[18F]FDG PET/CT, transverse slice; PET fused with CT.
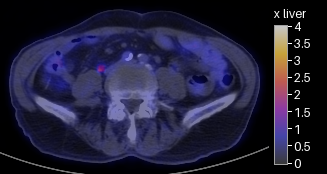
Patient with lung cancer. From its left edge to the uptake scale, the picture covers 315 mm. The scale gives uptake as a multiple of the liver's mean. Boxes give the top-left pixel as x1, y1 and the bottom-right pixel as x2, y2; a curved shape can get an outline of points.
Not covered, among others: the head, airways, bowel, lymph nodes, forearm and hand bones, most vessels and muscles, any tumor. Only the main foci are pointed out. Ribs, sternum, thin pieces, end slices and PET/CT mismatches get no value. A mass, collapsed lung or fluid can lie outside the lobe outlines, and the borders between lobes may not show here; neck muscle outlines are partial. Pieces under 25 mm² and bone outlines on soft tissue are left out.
Level of the iliac crests.
Outlined structures:
Left common iliac artery: x1=137 y1=54 x2=147 y2=61
Right common iliac artery: x1=122 y1=52 x2=131 y2=60
Left common iliac vein: x1=125 y1=61 x2=134 y2=65
Left paraspinal muscles: x1=139 y1=121 x2=181 y2=153; about 0.3 x liver
Right paraspinal muscles: x1=77 y1=120 x2=125 y2=153; about 0.3 x liver
Left psoas muscle: x1=157 y1=68 x2=184 y2=98; about 0.2 x liver
Right psoas muscle: x1=72 y1=71 x2=101 y2=104; about 0.3 x liver
Left iliac bone: outline 229,95 234,97 222,109 190,126 184,122 189,111; about 0.5 x liver
Right iliac bone: outline 38,97 71,113 67,116 68,120 65,121 45,110 36,102
Vertebrae (parts of two levels): x1=107 y1=89 x2=171 y2=118 and x1=113 y1=110 x2=124 y2=120 and x1=137 y1=110 x2=148 y2=117 and x1=129 y1=114 x2=134 y2=132 and x1=128 y1=131 x2=134 y2=139